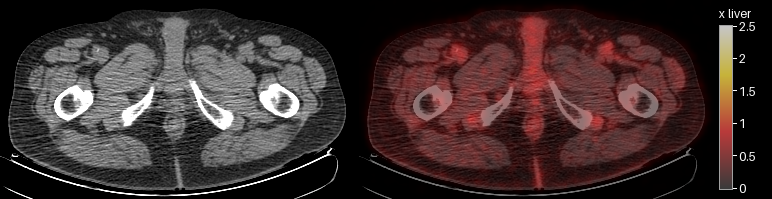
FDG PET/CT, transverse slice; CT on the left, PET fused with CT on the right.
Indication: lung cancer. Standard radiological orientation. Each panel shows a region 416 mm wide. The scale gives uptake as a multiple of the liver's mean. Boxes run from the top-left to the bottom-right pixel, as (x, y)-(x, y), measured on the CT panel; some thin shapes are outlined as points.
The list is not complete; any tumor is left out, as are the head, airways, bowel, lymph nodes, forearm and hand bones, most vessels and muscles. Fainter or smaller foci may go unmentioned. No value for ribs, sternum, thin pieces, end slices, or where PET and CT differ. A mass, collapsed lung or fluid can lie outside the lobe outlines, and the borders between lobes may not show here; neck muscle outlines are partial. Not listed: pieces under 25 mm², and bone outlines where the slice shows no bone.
Pelvic level.
Left gluteus maximus (203, 126)-(292, 166): mean uptake 0.3 times the liver's. Right gluteus maximus, (55, 131)-(148, 167), mean uptake 0.3 times the liver's. The left iliopsoas is at (265, 75)-(273, 83). Left inferior pubic (ischiopubic) ramus and ischium outline (190, 79) (206, 99) (231, 113) (232, 120) (226, 128) (218, 127) (203, 113) (189, 84): mean uptake 0.3 times the liver's. Right inferior pubic (ischiopubic) ramus and ischium, outline (152, 86) (153, 92) (147, 107) (130, 124) (124, 125) (121, 120) (123, 111) (140, 101), mean uptake 0.2 times the liver's. Left femur, (260, 84)-(298, 117), mean uptake 0.2 times the liver's. The right femur is at (54, 86)-(91, 120), mean uptake 0.3 times the liver's.